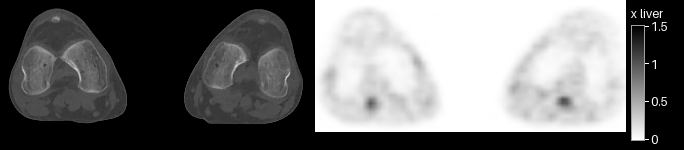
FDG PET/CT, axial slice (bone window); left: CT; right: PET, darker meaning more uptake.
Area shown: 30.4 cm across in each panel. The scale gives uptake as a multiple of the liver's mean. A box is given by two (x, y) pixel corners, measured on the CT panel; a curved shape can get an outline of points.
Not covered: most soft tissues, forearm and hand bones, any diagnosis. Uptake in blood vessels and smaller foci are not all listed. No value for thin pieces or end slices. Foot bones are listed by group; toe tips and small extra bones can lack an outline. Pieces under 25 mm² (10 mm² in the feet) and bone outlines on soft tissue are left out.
Knee region.
The left femur is at (204, 42)-(248, 88) and (258, 48)-(291, 98), mean uptake 0.1 times the liver's. Right femur (60, 39)-(107, 91) and (20, 45)-(56, 93): mean uptake 0.1 times the liver's. Right patella at (52, 16)-(59, 21).